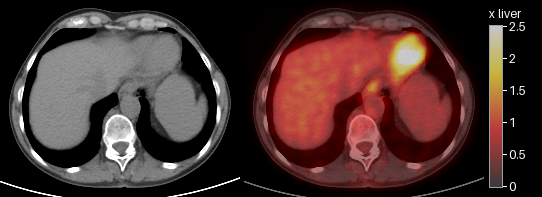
18F-FDG PET/CT, axial slice; left: CT; right: fused PET/CT.
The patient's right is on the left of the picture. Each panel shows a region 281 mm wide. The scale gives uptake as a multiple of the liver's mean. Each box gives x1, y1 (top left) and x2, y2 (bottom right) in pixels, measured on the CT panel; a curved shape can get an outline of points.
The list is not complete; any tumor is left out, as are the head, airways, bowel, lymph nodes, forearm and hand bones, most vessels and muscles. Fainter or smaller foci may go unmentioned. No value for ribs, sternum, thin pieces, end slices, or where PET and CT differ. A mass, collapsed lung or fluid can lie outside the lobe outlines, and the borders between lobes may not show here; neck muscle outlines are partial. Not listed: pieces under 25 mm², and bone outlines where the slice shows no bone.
Lower chest and upper abdomen.
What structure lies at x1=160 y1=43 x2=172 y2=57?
Left ventricle.
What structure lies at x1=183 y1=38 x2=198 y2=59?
Left upper lobe.
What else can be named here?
Right deep back muscles: x1=80 y1=162 x2=118 y2=179; mean uptake 0.3 times the liver's
Aorta: x1=120 y1=96 x2=139 y2=116; mean uptake 0.7 times the liver's
Vertebrae (parts of two levels): x1=103 y1=115 x2=134 y2=153 and x1=106 y1=152 x2=134 y2=169; mean uptake 0.8 times the liver's
Left deep back muscles: x1=127 y1=160 x2=167 y2=180; mean uptake 0.3 times the liver's
Right lower lobe: outline 43,48 46,50 38,57 28,89 26,119 29,132 43,147 64,151 81,144 91,131 92,107 111,94 116,96 115,104 102,116 99,147 82,164 61,166 43,159 34,150 25,129 25,84 29,71; mean uptake 0.4 times the liver's
Liver: x1=30 y1=39 x2=132 y2=146; here 1.0 times the whole liver's mean
Myocardium: x1=149 y1=37 x2=179 y2=74; peak over 2.5 x liver, where the scale ends
Left ribs: x1=201 y1=54 x2=210 y2=68 and x1=213 y1=81 x2=219 y2=94 and x1=216 y1=109 x2=219 y2=121 and x1=198 y1=140 x2=210 y2=157 and x1=162 y1=163 x2=177 y2=168
Right middle lobe: x1=43 y1=29 x2=91 y2=49
Right ribs: x1=27 y1=55 x2=35 y2=70 and x1=18 y1=86 x2=23 y2=101 and x1=20 y1=116 x2=23 y2=130 and x1=31 y1=149 x2=44 y2=164 and x1=67 y1=167 x2=79 y2=171
Left lower lobe: outline 199,56 209,73 215,93 215,120 211,132 204,146 195,154 177,161 158,159 144,147 137,131 142,107 139,98 142,92 145,93 148,122 162,138 175,143 196,138 206,125 210,114 210,101 202,83 184,68 184,60; mean uptake 0.3 times the liver's
Inferior vena cava: x1=91 y1=84 x2=110 y2=97
Spleen: x1=156 y1=84 x2=204 y2=137; mean uptake 0.7 times the liver's
Right ventricle: x1=130 y1=36 x2=155 y2=59